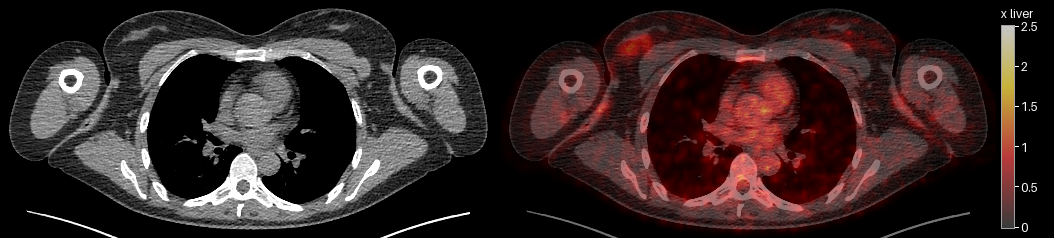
[18F]FDG PET/CT, axial slice; CT on the left, PET fused with CT on the right.
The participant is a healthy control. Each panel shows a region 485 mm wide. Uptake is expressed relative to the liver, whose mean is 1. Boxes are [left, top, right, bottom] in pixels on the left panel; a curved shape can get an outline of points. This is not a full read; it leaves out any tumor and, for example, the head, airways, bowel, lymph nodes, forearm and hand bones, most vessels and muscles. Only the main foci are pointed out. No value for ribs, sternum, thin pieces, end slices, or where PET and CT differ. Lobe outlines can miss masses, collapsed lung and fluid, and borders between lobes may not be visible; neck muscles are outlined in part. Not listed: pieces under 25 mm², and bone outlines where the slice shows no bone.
The slice passes through the chest.
| Structure | Location | Uptake |
|---|---|---|
| lower lobe of the left lung | [263, 154, 347, 203] | about 0.3 x liver |
| lower lobe of the right lung | [154, 147, 239, 198] | about 0.3 x liver |
| middle lobe of the right lung | [148, 88, 218, 163] | about 0.2 x liver |
| upper lobe of the left lung | [277, 58, 354, 164] | about 0.2 x liver |
| upper lobe of the right lung | [157, 56, 237, 98] | about 0.2 x liver |
| left atrium | [237, 126, 275, 147] | about 0.9 x liver |
| right atrium | [219, 86, 235, 108] | - |
| aorta | [232, 93, 267, 126] and [258, 153, 280, 175] | about 0.8 x liver |
| right ventricular outflow tract where it becomes the main pulmonary artery | [254, 72, 289, 110] | about 0.8 x liver |
| left paraspinal muscles | [244, 202, 275, 218] | about 0.2 x liver |
| right paraspinal muscles | [207, 200, 235, 216] | about 0.4 x liver |
| left humerus | [417, 65, 441, 89] | about 0.3 x liver |
| right humerus | [59, 69, 83, 92] | about 0.3 x liver |
| left scapula | [346, 160, 379, 199] | - |
| right scapula | [121, 160, 145, 198] | - |
| sternum | [236, 49, 266, 60] | - |
| vertebrae (parts of two levels) | outline 241,154 246,154 255,163 255,185 272,203 269,207 255,198 237,199 233,196 218,204 211,202 231,184 231,163 and [237, 205, 243, 215] | about 0.8 x liver |
| right ribs | [160, 51, 195, 84] and [140, 112, 149, 130] and [142, 149, 149, 167] and outline 227,178 229,179 229,185 210,201 198,205 184,204 188,200 213,192 and [153, 182, 167, 199] | - |
| left ribs | [304, 54, 326, 68] and [351, 100, 361, 122] and [353, 149, 361, 167] and outline 258,179 276,197 301,206 301,210 279,207 260,190 257,185 and [327, 183, 343, 202] | - |